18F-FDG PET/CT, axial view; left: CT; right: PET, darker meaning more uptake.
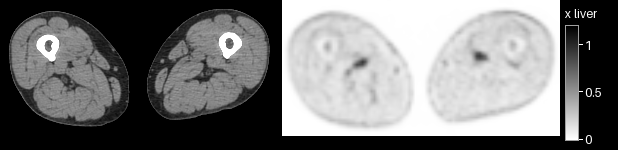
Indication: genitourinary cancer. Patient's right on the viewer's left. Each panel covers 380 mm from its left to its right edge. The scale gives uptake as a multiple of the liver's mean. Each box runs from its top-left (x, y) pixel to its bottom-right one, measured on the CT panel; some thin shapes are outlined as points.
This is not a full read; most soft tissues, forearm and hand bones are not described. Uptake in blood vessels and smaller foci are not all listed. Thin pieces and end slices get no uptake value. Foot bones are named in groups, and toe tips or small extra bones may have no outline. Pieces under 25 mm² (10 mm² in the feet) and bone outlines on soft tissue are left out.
Thighs.
[{"structure": "left femur", "location": "(219, 32) to (241, 57)", "uptake": "mean uptake 0.2 times the liver's"}, {"structure": "right femur", "location": "(36, 34) to (59, 60)", "uptake": "mean uptake 0.2 times the liver's"}]